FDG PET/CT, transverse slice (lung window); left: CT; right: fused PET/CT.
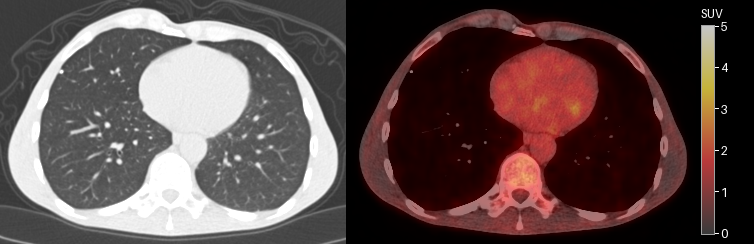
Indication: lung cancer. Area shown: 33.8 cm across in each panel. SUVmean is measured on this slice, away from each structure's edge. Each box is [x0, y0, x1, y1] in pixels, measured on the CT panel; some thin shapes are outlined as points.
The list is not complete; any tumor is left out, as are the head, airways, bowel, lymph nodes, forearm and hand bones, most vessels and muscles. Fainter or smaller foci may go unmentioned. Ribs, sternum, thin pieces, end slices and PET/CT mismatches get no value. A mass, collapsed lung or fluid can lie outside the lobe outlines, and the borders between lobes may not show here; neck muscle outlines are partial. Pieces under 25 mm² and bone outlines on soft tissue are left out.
The slice passes through the chest.
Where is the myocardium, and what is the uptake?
Outline 235,62 242,63 253,80 248,107 236,124 217,133 207,133 203,128 225,122 240,108 246,90 241,72 234,68 224,71 190,96 185,105 183,94 210,69; SUVmean 1.6.
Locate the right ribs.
At [63, 38, 83, 58] and [38, 89, 48, 107] and [32, 122, 39, 141] and [35, 159, 43, 182] and outline 146,184 147,193 133,207 130,206 109,215 101,215 98,212 100,209 125,201 and [55, 199, 83, 218].
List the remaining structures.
Left lower lobe: [195, 83, 310, 212]; SUVmean 0.5
Right atrium: [137, 68, 180, 121]; SUVmean 1.7
Right lower lobe: [38, 96, 171, 208]; SUVmean 0.4
Right deep back muscles: [118, 211, 165, 230]; SUVmean 0.9
Left upper lobe: outline 235,39 249,40 270,52 290,72 297,87 290,82 280,82 250,102 254,79 246,65 228,51 200,42; SUVmean 0.3
Left ribs: [267, 45, 293, 71] and [303, 97, 311, 118] and [311, 136, 317, 155] and [304, 168, 311, 188] and [201, 197, 208, 204] and [269, 199, 294, 218] and [226, 209, 256, 219]
Right middle lobe: [49, 28, 191, 104]; SUVmean 0.3
Left deep back muscles: [175, 211, 226, 232]; SUVmean 0.8
Sternum: [163, 27, 182, 35]
Aorta: [180, 134, 206, 161]; SUVmean 1.6
Left ventricle: [186, 69, 245, 127]; SUVmean 1.8
Left atrium: [178, 108, 202, 128]; SUVmean 1.7
Right ventricle: [161, 46, 236, 96]; SUVmean 1.7
Vertebrae (parts of two levels): [137, 154, 202, 216] and [167, 217, 171, 228]; SUVmean 1.9